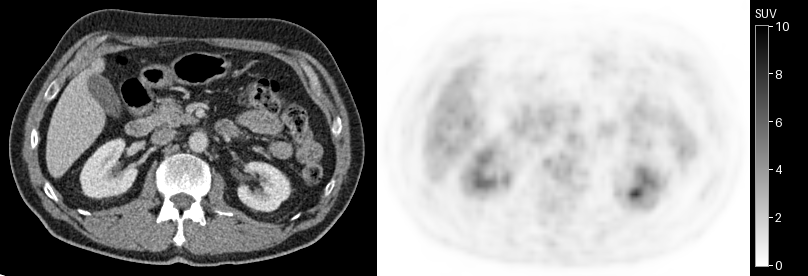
PET/CT with FDG, transverse slice; left: CT; right: PET, darker meaning more uptake.
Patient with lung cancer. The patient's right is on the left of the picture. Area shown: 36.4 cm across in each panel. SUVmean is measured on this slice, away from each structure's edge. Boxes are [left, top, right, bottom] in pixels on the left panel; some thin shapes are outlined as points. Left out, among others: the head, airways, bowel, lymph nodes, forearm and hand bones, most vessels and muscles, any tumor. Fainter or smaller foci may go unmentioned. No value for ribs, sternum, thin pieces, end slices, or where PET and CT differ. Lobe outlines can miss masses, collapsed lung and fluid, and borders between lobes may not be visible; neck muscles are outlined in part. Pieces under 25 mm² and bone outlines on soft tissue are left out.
The slice passes through the abdomen.
| Structure | Location | Uptake |
|---|---|---|
| gallbladder | [87, 75, 120, 116] | SUVmean 1.2, below the liver |
| left kidney | [238, 161, 289, 211] | SUVmean 3.5, above the liver |
| right kidney | [79, 138, 137, 197] | SUVmean 3.6, above the liver |
| liver | [45, 58, 104, 177] | SUVmean 2.6 |
| pancreas | [149, 98, 195, 127] | SUVmean 2.4, similar to the liver |
| stomach | [141, 52, 231, 87] | SUVmean 0.5, well below the liver |
| aorta | [189, 132, 208, 151] | SUVmean 2.3, similar to the liver |
| inferior vena cava | [152, 128, 175, 145] | SUVmean 2.2, below the liver |
| left deep back muscles | [189, 215, 275, 251] | SUVmean 0.8 |
| right deep back muscles | [88, 212, 172, 248] | SUVmean 0.7 |
| left psoas | [212, 172, 223, 202] | - |
| right psoas | [142, 169, 154, 200] | - |
| vertebrae (parts of two levels) | [156, 154, 209, 224] and [165, 208, 177, 219] and [184, 209, 195, 219] and [216, 211, 232, 214] and [173, 223, 183, 244] | SUVmean 2.4 |
| right ribs | [45, 85, 57, 97] and [32, 129, 37, 147] and [44, 183, 57, 199] and [78, 209, 89, 214] | - |
| left ribs | [333, 118, 340, 133] and [326, 180, 334, 193] | - |
On PET there is increased uptake at [252, 169, 277, 200], in or next to the left kidney (peak SUV 7.8 in this picture). Increased uptake in or close to the right kidney lies at [96, 168, 118, 189] and [101, 155, 110, 164]; highest among them: peak SUV 5.7 in this picture.